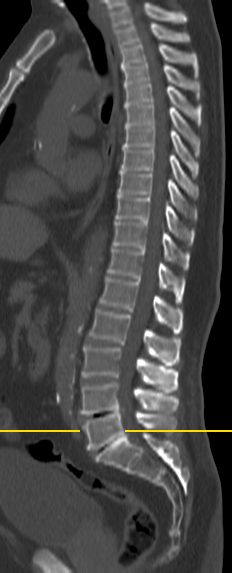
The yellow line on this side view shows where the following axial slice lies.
Level: L5.
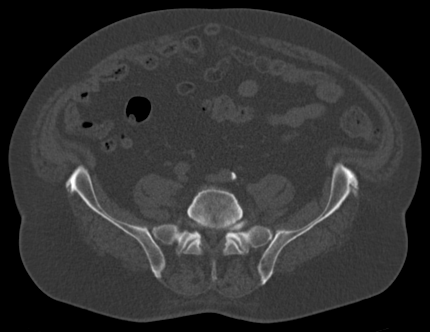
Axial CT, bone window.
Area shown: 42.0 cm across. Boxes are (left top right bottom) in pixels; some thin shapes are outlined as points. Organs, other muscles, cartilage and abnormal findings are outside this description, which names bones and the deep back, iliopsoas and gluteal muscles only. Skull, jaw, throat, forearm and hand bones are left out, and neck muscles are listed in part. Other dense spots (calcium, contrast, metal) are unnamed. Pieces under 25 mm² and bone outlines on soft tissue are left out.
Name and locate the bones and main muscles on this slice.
| Structure | Location |
|---|---|
| L5 vertebra | (188 187 242 228) and (223 244 241 254) and (185 244 201 254) and (211 263 216 278) |
| left ilium | outline 339,161 355,173 358,181 356,195 349,195 324,220 288,241 276,256 270,277 262,285 257,266 275,232 299,229 325,209 331,191 332,169 |
| right ilium | outline 80,164 90,175 97,201 111,215 128,224 147,227 164,255 161,277 155,277 148,256 136,238 89,208 76,192 66,189 66,181 |
| sacrum | (228 222 271 249) and (152 224 199 249) |
| left deep back muscles | (220 259 254 295) |
| right deep back muscles | (168 256 208 294) |
| left gluteus medius | outline 349,196 355,199 356,209 344,240 296,268 288,271 280,268 282,253 297,239 335,215 |
| right gluteus medius | outline 75,202 136,242 144,255 142,266 129,265 86,240 72,212 |
| left psoas | (248 175 291 215) |
| left iliacus | outline 326,176 330,176 330,191 324,209 299,225 283,226 283,221 319,195 |
| right psoas | (135 176 174 217) |
| right iliacus | outline 97,186 101,187 111,201 134,213 141,221 135,223 111,214 98,197 |